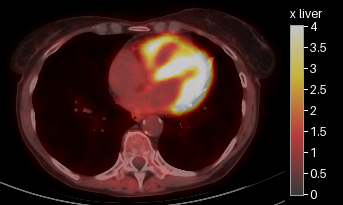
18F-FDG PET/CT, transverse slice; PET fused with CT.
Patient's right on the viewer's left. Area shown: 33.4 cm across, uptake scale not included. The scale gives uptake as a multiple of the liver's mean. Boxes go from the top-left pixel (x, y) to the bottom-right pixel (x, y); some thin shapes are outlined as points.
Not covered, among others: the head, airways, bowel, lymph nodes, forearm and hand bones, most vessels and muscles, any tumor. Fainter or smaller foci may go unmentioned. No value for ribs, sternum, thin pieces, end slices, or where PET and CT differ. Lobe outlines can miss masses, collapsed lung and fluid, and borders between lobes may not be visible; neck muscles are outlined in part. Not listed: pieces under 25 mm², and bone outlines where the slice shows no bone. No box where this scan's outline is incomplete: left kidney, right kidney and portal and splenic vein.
Chest.
| Structure | Location | Uptake |
|---|---|---|
| left lower lobe | (160, 63) to (242, 170) | mean uptake 0.3 times the liver's |
| right lower lobe | (33, 80) to (134, 174) | mean uptake 0.2 times the liver's |
| right middle lobe | (38, 33) to (129, 89) | mean uptake 0.1 times the liver's |
| left upper lobe | outline (194, 35) (202, 36) (218, 45) (233, 65) (228, 62) (221, 64) (216, 68) (215, 74) (215, 58) (194, 42) | - |
| myocardium | outline (191, 52) (199, 55) (206, 63) (207, 80) (202, 92) (191, 103) (173, 109) (171, 105) (187, 97) (197, 86) (200, 79) (198, 64) (188, 60) (166, 74) (149, 75) (171, 59) | peak above 4 times the liver's mean, the top of the scale |
| left atrium | (123, 88) to (169, 112) | mean uptake 1.1 times the liver's |
| right atrium | (108, 52) to (141, 95) | mean uptake 0.9 times the liver's |
| left ventricle | (148, 61) to (199, 105) | mean uptake 2.2 times the liver's |
| right ventricle | (132, 37) to (190, 75) | mean uptake 2.1 times the liver's |
| aorta | (143, 116) to (162, 135) | mean uptake 0.8 times the liver's |
| left deep back muscles | (144, 176) to (184, 190) | mean uptake 0.7 times the liver's |
| right deep back muscles | (105, 176) to (136, 191) | mean uptake 0.9 times the liver's |
| sternum | (130, 27) to (148, 30) | - |
| vertebrae (parts of two levels) | (116, 132) to (164, 179) and (134, 173) to (144, 185) | mean uptake 0.9 times the liver's |
| right ribs | (43, 44) to (60, 58) and (30, 77) to (36, 93) and (31, 111) to (35, 130) and outline (119, 155) (123, 158) (121, 167) (113, 175) (103, 179) (98, 178) (98, 175) (109, 170) (117, 162) and (52, 158) to (78, 179) | - |
| left ribs | (223, 47) to (236, 60) and (239, 73) to (246, 87) and (241, 101) to (244, 116) and (214, 139) to (235, 166) and outline (156, 152) (168, 165) (182, 171) (192, 172) (193, 174) (175, 175) (167, 173) (155, 160) | - |